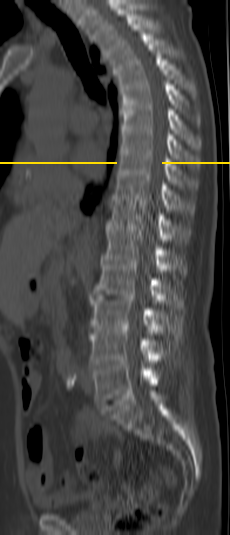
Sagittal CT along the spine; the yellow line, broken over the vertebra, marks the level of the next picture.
The line crosses the T10 vertebral body.
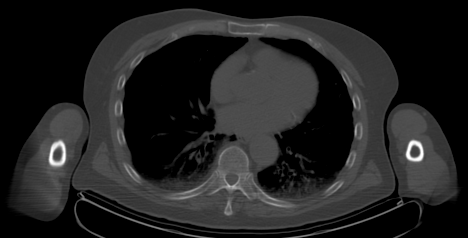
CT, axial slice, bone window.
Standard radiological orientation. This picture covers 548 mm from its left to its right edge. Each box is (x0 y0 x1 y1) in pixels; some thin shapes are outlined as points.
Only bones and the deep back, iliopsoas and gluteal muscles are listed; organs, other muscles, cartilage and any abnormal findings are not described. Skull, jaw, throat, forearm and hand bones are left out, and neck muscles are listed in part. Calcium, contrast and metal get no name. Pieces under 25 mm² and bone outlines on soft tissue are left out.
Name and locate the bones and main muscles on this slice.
[{"structure": "part of T9", "location": "(224 197 231 215)"}, {"structure": "T10 vertebra", "location": "(207 146 254 199)"}, {"structure": "left 5th rib", "location": "(342 71 351 87)"}, {"structure": "left 6th rib", "location": "(353 96 359 110)"}, {"structure": "left 7th rib", "location": "(354 123 361 139)"}, {"structure": "left 8th rib", "location": "(346 152 355 167)"}, {"structure": "left 9th rib", "location": "(325 181 342 196)"}, {"structure": "left 10th rib", "location": "outline 256,189 259,189 270,198 290,203 293,206 283,207 264,202 257,196 255,192 257,191 and (248 174 254 188)"}, {"structure": "right 5th rib", "location": "(131 54 142 67)"}, {"structure": "right 6th rib", "location": "(117 76 124 89)"}, {"structure": "right 7th rib", "location": "(115 101 122 116)"}, {"structure": "right 8th rib", "location": "(117 129 124 145)"}, {"structure": "right 9th rib", "location": "(124 164 140 183)"}, {"structure": "right 10th rib", "location": "outline 215,172 216,177 213,182 200,193 185,198 169,198 171,194 187,192 201,185 205,187"}, {"structure": "sternum", "location": "(228 22 266 34)"}, {"structure": "left humerus", "location": "(406 139 423 162)"}, {"structure": "right humerus", "location": "(48 139 66 167)"}, {"structure": "left deep back muscles", "location": "(233 195 268 215)"}, {"structure": "right deep back muscles", "location": "(193 193 225 209)"}]